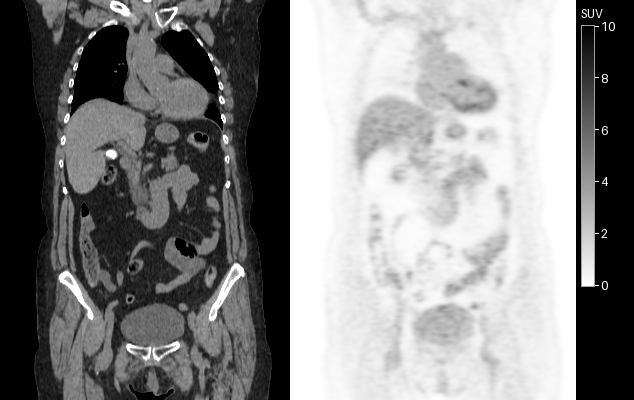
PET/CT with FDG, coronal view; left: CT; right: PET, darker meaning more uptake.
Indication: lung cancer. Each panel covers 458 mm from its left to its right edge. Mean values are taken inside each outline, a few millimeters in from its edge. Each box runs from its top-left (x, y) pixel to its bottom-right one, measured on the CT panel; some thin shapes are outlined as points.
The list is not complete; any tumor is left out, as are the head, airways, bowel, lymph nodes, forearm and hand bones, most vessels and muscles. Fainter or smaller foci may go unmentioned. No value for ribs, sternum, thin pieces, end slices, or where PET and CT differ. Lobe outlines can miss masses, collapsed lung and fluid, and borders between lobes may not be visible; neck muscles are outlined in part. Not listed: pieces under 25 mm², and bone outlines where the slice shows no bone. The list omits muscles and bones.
The plane lies in the middle of the trunk.
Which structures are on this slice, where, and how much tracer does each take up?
| Structure | Location | Uptake |
|---|---|---|
| urinary bladder | (121, 309) to (183, 345) | peak SUV 4.0 in this picture |
| gallbladder | (84, 151) to (104, 174) | SUVmean about 0.4 |
| liver | (65, 98) to (144, 194) | SUVmean about 2.6 |
| left lower lobe | (206, 109) to (221, 127) | - |
| right lower lobe | outline (86, 95) (102, 95) (96, 95) (91, 99) (87, 99) (83, 103) (79, 103) (71, 113) (73, 98) | - |
| right middle lobe | (73, 72) to (124, 103) | SUVmean about 0.6 |
| left upper lobe | (161, 32) to (217, 92) | SUVmean about 0.5 |
| right upper lobe | (77, 26) to (127, 73) | SUVmean about 0.4 |
| pancreas | (126, 161) to (144, 203) and (163, 153) to (177, 171) | SUVmean about 1.7 |
| stomach | (155, 123) to (179, 143) | SUVmean about 2.5 |
| left thyroid lobe | (148, 7) to (149, 13) | - |
| right thyroid lobe | (142, 5) to (147, 13) | - |
| myocardium | outline (176, 77) (190, 77) (199, 82) (205, 89) (208, 98) (207, 104) (205, 110) (198, 117) (177, 120) (176, 118) (166, 117) (159, 110) (157, 98) (174, 114) (191, 114) (199, 108) (202, 101) (199, 89) (188, 81) (171, 85) (169, 82) | SUVmean about 2.1 |
| right atrium | (124, 79) to (154, 110) | SUVmean about 2.5 |
| left ventricle | (157, 82) to (201, 113) | SUVmean about 3.3 |
| aorta | (133, 37) to (160, 88) | SUVmean about 2.5 |
| left external iliac artery | (190, 311) to (195, 318) | - |
| right iliac artery | (104, 300) to (116, 320) | - |
| right femoral artery | (97, 354) to (100, 362) | - |
| left external iliac or femoral vein | (187, 314) to (195, 331) | - |
| left femoral vein | (191, 344) to (198, 357) | - |
| right external iliac or femoral vein | (103, 314) to (113, 359) | SUVmean about 2.1 |
| portal and splenic vein | outline (119, 139) (123, 140) (134, 151) (136, 154) (136, 159) (131, 157) (131, 154) (126, 152) (121, 146) (117, 145) (117, 140) and (161, 161) to (163, 167) | - |
| pulmonary artery | (154, 56) to (172, 73) | SUVmean about 2.6 |